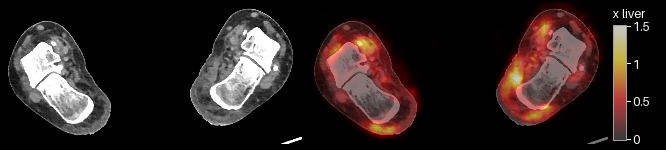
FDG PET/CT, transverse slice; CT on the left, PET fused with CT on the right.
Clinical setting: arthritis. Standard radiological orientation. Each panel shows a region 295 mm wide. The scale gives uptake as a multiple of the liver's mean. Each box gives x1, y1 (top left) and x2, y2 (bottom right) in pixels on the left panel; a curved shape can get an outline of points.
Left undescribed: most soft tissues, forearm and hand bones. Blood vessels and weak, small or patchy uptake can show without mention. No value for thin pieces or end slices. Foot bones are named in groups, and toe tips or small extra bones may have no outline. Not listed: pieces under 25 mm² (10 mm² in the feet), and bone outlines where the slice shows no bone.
Ankle or foot level.
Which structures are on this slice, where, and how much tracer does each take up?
| Structure | Location | Uptake |
|---|---|---|
| left tarsal bones | x1=212 y1=27 x2=279 y2=109 | mean uptake 0.1 times the liver's away from the focus |
| right tarsal bones | x1=22 y1=42 x2=91 y2=123 | mean uptake 0.1 times the liver's |
A focus of increased uptake lies in the left ankle or foot, next to the left tarsal bones, at x1=199 y1=63 x2=216 y2=89; peak above 1.5 times the liver's mean, the top of the scale. A focus of increased uptake lies in the right ankle or foot, next to the right tarsal bones, at x1=65 y1=124 x2=87 y2=132; peak uptake 1.2 times the liver's mean. There is a focus of increased uptake at the edge of the left tarsal bones (peak uptake 1.1 times the liver's mean), at x1=237 y1=105 x2=245 y2=109. A focus of increased uptake lies in the right ankle or foot, next to the right tarsal bones, at x1=49 y1=39 x2=66 y2=49; peak uptake 1.0 times the liver's mean. Focal uptake in the left ankle or foot, next to the left tarsal bones, at x1=222 y1=113 x2=234 y2=117: peak uptake 1.0 times the liver's mean. Blood vessels and other physiologic uptake can look like this, as can disease.